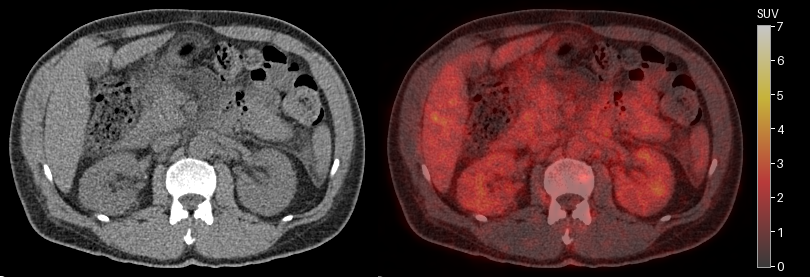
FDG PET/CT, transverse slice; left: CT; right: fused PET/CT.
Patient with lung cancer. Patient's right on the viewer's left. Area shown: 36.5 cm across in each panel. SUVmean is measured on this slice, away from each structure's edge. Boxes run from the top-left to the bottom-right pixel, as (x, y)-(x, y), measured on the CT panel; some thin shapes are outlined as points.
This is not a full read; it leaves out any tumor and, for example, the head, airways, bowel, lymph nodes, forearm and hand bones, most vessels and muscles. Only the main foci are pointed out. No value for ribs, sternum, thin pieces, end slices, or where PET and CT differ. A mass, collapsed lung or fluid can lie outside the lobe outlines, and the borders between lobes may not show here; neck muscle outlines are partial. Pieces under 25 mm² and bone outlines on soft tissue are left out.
The slice passes through the abdomen.
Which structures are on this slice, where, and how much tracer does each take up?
On this slice:
- Gallbladder: (84, 60)-(106, 79); SUVmean 1.1
- Left kidney: (237, 149)-(296, 215); SUVmean 2.4
- Right kidney: (80, 154)-(136, 215); SUVmean 2.4
- Liver: outline (166, 32) (171, 32) (171, 36) (163, 44) (122, 67) (114, 67) (111, 59) (108, 62) (89, 59) (83, 65) (88, 85) (88, 119) (73, 182) (68, 190) (61, 190) (44, 153) (47, 103) (61, 63) (69, 57) (88, 54) (103, 46) (111, 46) (116, 52) (127, 43); SUVmean 2.2
- Pancreas: (144, 86)-(183, 130); SUVmean 2.2
- Spleen: (314, 125)-(331, 170); SUVmean 1.6
- Stomach: (147, 37)-(202, 85)
- Aorta: (189, 134)-(211, 156); SUVmean 2.1
- Inferior vena cava: (152, 134)-(177, 150); SUVmean 2.1
- Left deep back muscles: (198, 216)-(270, 255); SUVmean 0.8
- Right deep back muscles: (104, 217)-(183, 255); SUVmean 0.6
- Left psoas: (217, 165)-(233, 202); SUVmean 1.0
- Right psoas: (152, 169)-(165, 202); SUVmean 1.2
- Vertebrae (parts of two levels): (166, 159)-(214, 224) and (195, 208)-(203, 219) and (178, 209)-(186, 219) and (184, 233)-(191, 242); SUVmean 1.5
- Right ribs: (44, 165)-(51, 179) and (98, 214)-(108, 219)
- Left ribs: (332, 159)-(337, 173) and (284, 216)-(291, 219)